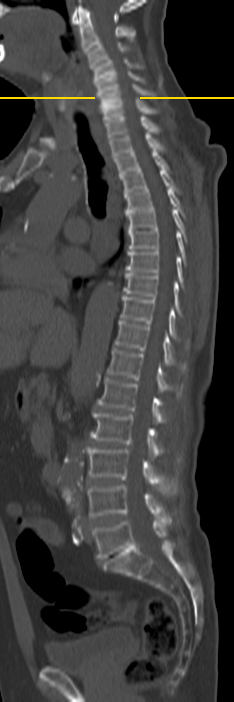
Sagittal CT along the spine; the yellow line, broken over the vertebra, marks the level of the next picture.
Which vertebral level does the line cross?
Level: C6.
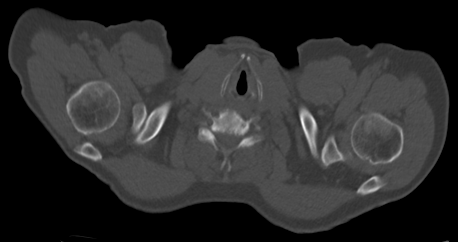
CT, axial slice, bone window.
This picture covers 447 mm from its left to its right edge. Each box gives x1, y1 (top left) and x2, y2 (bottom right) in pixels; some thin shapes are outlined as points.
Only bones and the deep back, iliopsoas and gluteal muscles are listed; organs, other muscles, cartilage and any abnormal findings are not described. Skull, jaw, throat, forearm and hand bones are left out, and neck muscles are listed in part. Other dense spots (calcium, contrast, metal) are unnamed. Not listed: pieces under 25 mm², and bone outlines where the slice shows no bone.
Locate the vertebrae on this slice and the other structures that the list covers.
The C6 vertebra is at x1=203 y1=110 x2=259 y2=135 and x1=199 y1=133 x2=216 y2=149. Part of C7 at x1=239 y1=134 x2=262 y2=146 and x1=199 y1=128 x2=215 y2=139. Left clavicle at x1=299 y1=106 x2=320 y2=158. Right clavicle: x1=132 y1=102 x2=170 y2=144. The left humerus is at x1=351 y1=112 x2=403 y2=164. The right humerus is at x1=66 y1=81 x2=119 y2=135. Left scapula at x1=320 y1=136 x2=353 y2=166 and x1=358 y1=175 x2=384 y2=194. The right scapula is at x1=131 y1=105 x2=147 y2=135 and x1=76 y1=141 x2=101 y2=160. Left deep back muscles (part): x1=233 y1=151 x2=262 y2=178. Right deep back muscles (part) at x1=187 y1=143 x2=216 y2=172.